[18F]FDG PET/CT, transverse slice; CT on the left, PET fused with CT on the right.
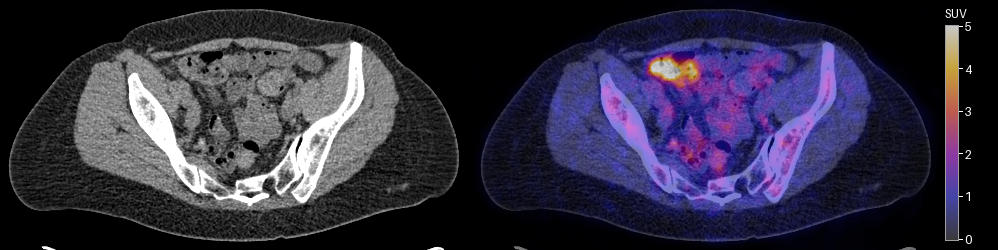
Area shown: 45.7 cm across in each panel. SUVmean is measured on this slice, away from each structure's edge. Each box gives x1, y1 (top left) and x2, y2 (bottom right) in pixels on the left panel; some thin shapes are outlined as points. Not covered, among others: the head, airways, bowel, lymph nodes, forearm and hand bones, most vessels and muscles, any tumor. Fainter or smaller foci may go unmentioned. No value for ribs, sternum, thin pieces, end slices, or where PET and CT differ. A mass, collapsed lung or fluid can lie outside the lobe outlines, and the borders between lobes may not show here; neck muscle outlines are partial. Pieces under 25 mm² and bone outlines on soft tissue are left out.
Pelvis.
[{"structure": "left iliac artery", "location": "x1=296 y1=79 x2=302 y2=86"}, {"structure": "right iliac artery", "location": "x1=177 y1=78 x2=188 y2=88"}, {"structure": "left iliac vein", "location": "x1=285 y1=93 x2=299 y2=115"}, {"structure": "right iliac vein", "location": "x1=180 y1=86 x2=198 y2=115"}, {"structure": "left paraspinal muscles", "location": "x1=263 y1=196 x2=288 y2=208"}, {"structure": "right paraspinal muscles", "location": "x1=222 y1=200 x2=242 y2=208"}, {"structure": "left gluteus maximus", "location": "outline 362,159 364,163 355,174 332,188 320,191 320,186 328,176 335,175", "uptake": "mean SUV 0.6"}, {"structure": "right gluteus maximus", "location": "outline 80,143 138,159 196,193 207,205 194,205 158,186 94,165 83,154", "uptake": "mean SUV 0.6"}, {"structure": "left gluteus medius", "location": "outline 376,64 388,73 395,90 392,123 387,134 370,151 363,152 336,171 325,172 326,159 340,133 373,105", "uptake": "mean SUV 0.7"}, {"structure": "right gluteus medius", "location": "outline 92,75 104,79 105,103 113,125 132,143 161,155 167,166 157,165 133,149 105,149 80,142 77,113 86,81", "uptake": "mean SUV 0.7"}, {"structure": "left gluteus minimus", "location": "x1=353 y1=53 x2=375 y2=117", "uptake": "mean SUV 0.9"}, {"structure": "right gluteus minimus", "location": "outline 114,72 121,73 125,108 144,130 148,140 126,131 112,117 106,90", "uptake": "mean SUV 0.7"}, {"structure": "left iliopsoas muscle", "location": "x1=297 y1=49 x2=350 y2=120", "uptake": "mean SUV 0.9"}, {"structure": "right iliopsoas muscle", "location": "x1=128 y1=56 x2=178 y2=111", "uptake": "mean SUV 0.9"}, {"structure": "left iliac bone", "location": "outline 353,43 361,46 361,102 336,130 315,188 304,202 300,202 292,190 303,179 297,163 303,133 317,119 335,112 342,102 348,88", "uptake": "mean SUV 1.6"}, {"structure": "right iliac bone", "location": "outline 132,73 138,75 142,86 167,113 176,146 185,160 199,170 198,191 180,179 165,150 137,122 129,103 128,79", "uptake": "mean SUV 1.6"}, {"structure": "sacrum", "location": "outline 294,143 299,177 281,194 276,191 276,178 270,174 261,186 267,197 250,205 233,197 217,199 211,192 200,189 200,170 220,186 235,190 237,181 270,173", "uptake": "mean SUV 1.1"}]
There is increased uptake outside the named organs at x1=178 y1=60 x2=209 y2=79 and x1=215 y1=63 x2=223 y2=76 (highest among them: peak above the display maximum of SUV 5).